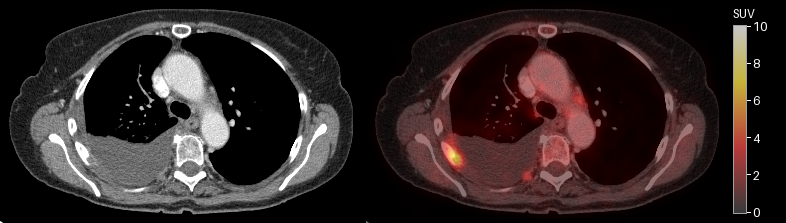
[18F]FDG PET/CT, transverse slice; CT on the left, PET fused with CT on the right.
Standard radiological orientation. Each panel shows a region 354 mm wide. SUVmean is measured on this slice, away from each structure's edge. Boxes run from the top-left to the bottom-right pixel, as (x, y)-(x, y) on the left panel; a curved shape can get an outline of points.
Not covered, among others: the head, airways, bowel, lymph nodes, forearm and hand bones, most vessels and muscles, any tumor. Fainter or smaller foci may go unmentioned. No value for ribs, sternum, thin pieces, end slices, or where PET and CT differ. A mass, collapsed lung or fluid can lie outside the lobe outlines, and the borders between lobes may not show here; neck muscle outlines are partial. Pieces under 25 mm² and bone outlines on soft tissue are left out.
Chest.
| Structure | Location | Uptake |
|---|---|---|
| left lower lobe | (210, 145)-(289, 184) | SUVmean about 0.6 |
| left upper lobe | (182, 33)-(300, 149) | SUVmean about 0.4 |
| right upper lobe | (84, 36)-(175, 143) | SUVmean about 0.7 |
| aorta | (164, 55)-(203, 100) and (201, 110)-(229, 147) | SUVmean about 1.9 |
| left deep back muscles | (196, 181)-(221, 197) | SUVmean about 0.9 |
| right deep back muscles | (159, 181)-(187, 197) | SUVmean about 1.1 |
| left scapula | outline (322, 124) (325, 125) (326, 129) (312, 142) (307, 159) (280, 189) (284, 180) (305, 158) (307, 147) (316, 130) | - |
| right scapula | outline (51, 134) (61, 138) (70, 161) (82, 175) (95, 185) (99, 192) (98, 195) (69, 164) (62, 147) (50, 140) (49, 136) | - |
| sternum | (172, 24)-(190, 37) | - |
| vertebra | (176, 135)-(203, 166) and (174, 172)-(206, 191) | SUVmean about 2.4 |
| right ribs | (76, 68)-(93, 97) and (68, 119)-(75, 134) and (76, 142)-(87, 163) and (125, 188)-(144, 191) | - |
| left ribs | (251, 42)-(284, 69) and (299, 93)-(306, 110) and (291, 136)-(301, 160) | - |
Focal uptake in the chest, right of the midline, at (80, 141)-(96, 167): peak SUV 7.3 in this picture.